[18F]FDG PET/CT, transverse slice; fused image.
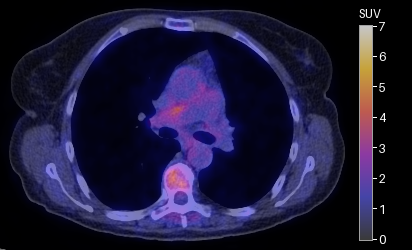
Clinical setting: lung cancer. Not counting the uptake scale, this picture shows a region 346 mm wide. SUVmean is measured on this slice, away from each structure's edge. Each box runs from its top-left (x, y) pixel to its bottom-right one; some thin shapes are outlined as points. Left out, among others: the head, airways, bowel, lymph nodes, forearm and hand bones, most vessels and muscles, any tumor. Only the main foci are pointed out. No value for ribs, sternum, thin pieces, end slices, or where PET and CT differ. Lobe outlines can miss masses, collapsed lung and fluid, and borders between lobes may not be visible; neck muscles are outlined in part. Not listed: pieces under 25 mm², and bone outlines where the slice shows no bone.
Chest.
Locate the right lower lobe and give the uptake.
At (78, 138) to (179, 208); SUVmean about 0.4.
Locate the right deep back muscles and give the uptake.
At (146, 214) to (179, 228); SUVmean about 1.6.
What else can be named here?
Right ribs: (97, 28) to (125, 54) and (67, 92) to (76, 114) and (66, 143) to (72, 161) and (77, 175) to (89, 199) and outline (163, 190) (166, 199) (142, 218) (115, 219) (107, 214) (107, 212) (133, 212) (152, 208) (161, 197)
Right upper lobe: (72, 29) to (205, 161); SUVmean about 0.3
Sternum: (165, 18) to (193, 30)
Left ribs: (234, 32) to (268, 62) and (289, 100) to (297, 122) and (289, 143) to (296, 161) and (271, 177) to (283, 199) and (226, 208) to (253, 215)
Left deep back muscles: (187, 214) to (219, 227); SUVmean about 1.6
Right scapula: (46, 163) to (92, 211)
Left lower lobe: (200, 149) to (277, 207); SUVmean about 0.4
Left upper lobe: (203, 32) to (291, 174); SUVmean about 0.3
Aorta: (169, 66) to (205, 101) and (187, 143) to (213, 168); SUVmean about 1.8
Pulmonary artery: outline (214, 88) (222, 92) (217, 121) (231, 140) (229, 150) (218, 145) (217, 138) (202, 119) (176, 127) (155, 122) (163, 112) (196, 102); SUVmean about 1.9
Vertebrae (parts of two levels): (152, 163) to (209, 218) and (181, 215) to (185, 225); SUVmean about 3.0
Left scapula: (276, 156) to (314, 205)